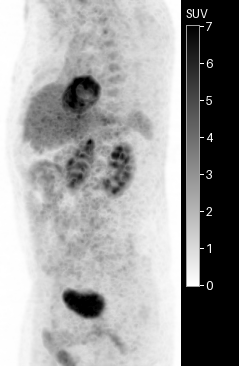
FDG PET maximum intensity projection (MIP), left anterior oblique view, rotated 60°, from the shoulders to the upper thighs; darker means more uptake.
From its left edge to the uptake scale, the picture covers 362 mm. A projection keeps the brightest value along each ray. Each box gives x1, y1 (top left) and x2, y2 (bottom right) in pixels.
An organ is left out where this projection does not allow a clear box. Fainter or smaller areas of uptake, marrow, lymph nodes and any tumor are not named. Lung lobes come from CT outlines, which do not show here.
Organs that stand out:
Heart: x1=44 y1=67 x2=103 y2=119; peak over SUV 7, where the scale ends
Liver: x1=18 y1=82 x2=110 y2=158; projected value about SUV 3.4
Spleen: x1=110 y1=104 x2=154 y2=140; projected value about SUV 2.4
Right kidney: x1=58 y1=133 x2=99 y2=198; peak over SUV 7, where the scale ends
Left kidney: x1=95 y1=139 x2=138 y2=201; peak SUV 6.7 in this picture
Urinary bladder: x1=61 y1=290 x2=105 y2=320; peak over SUV 7, where the scale ends